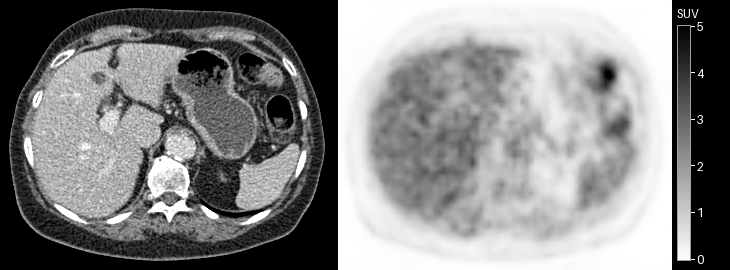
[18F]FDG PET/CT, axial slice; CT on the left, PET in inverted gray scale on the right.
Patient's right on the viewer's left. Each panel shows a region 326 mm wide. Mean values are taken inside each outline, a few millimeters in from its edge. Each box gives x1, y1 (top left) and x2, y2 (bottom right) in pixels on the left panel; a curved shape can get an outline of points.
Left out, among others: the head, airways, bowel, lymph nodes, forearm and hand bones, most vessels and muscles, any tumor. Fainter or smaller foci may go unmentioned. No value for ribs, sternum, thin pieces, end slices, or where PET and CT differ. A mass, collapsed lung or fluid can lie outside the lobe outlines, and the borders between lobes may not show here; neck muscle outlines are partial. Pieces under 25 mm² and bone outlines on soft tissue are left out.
The slice passes through the abdomen.
Gallbladder: x1=94 y1=74 x2=102 y2=81. The liver is at x1=32 y1=43 x2=187 y2=218, SUVmean 2.5. Left lower lobe: x1=231 y1=212 x2=242 y2=216. Spleen x1=236 y1=143 x2=298 y2=210: SUVmean 2.1. Stomach, x1=169 y1=48 x2=258 y2=159, SUVmean 0.9. Aorta, x1=165 y1=134 x2=195 y2=159, SUVmean 2.1. The inferior vena cava is at x1=136 y1=123 x2=161 y2=147, SUVmean 1.9. Portal and splenic vein x1=99 y1=106 x2=121 y2=131: SUVmean 2.3. Left deep back muscles, x1=174 y1=214 x2=230 y2=239, SUVmean 1.4. The right deep back muscles are at x1=111 y1=216 x2=165 y2=236, SUVmean 1.6. The vertebra is at x1=148 y1=159 x2=191 y2=219, SUVmean 1.5. The right ribs are at x1=51 y1=51 x2=73 y2=67 and x1=32 y1=92 x2=41 y2=107 and x1=25 y1=139 x2=33 y2=165 and x1=57 y1=206 x2=85 y2=222 and x1=108 y1=212 x2=130 y2=222. Left ribs at x1=283 y1=59 x2=296 y2=74 and x1=300 y1=102 x2=305 y2=118 and x1=296 y1=152 x2=304 y2=176 and x1=201 y1=206 x2=216 y2=218 and x1=240 y1=211 x2=268 y2=224.
A focus of increased uptake lies in the lower chest or upper abdomen, left of the midline, at x1=265 y1=67 x2=275 y2=85; peak above SUV 5, the top of the scale.